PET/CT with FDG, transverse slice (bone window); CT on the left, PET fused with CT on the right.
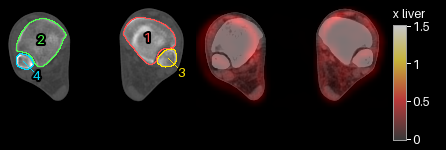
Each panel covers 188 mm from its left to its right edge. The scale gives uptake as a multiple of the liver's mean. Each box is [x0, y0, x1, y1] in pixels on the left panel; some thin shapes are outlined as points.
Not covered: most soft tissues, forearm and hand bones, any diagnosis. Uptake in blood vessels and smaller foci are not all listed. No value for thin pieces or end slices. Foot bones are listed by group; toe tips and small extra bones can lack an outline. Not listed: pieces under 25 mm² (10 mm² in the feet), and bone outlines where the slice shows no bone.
Ankle or foot level.
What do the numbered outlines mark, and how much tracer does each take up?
1: left tibia, mean uptake 0.1 times the liver's
2: right tibia, mean uptake 0.1 times the liver's
3: left fibula, mean uptake 0.2 times the liver's
4: right fibula, mean uptake 0.2 times the liver's